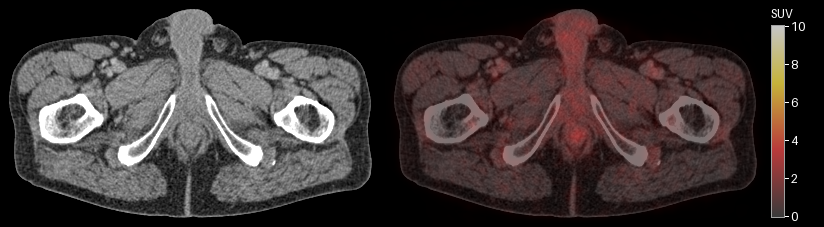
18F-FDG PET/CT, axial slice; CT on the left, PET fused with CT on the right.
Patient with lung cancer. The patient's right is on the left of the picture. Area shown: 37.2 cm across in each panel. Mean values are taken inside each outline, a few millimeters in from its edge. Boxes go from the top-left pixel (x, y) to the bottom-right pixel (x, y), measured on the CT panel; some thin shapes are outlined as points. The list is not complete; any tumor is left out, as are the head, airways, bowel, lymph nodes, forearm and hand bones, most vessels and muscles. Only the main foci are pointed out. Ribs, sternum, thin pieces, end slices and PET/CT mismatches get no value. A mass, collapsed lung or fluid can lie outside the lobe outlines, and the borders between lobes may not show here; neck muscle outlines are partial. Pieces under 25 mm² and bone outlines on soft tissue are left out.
Pelvis.
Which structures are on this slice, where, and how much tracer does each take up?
Left gluteus maximus, (214, 149) to (347, 200), SUVmean 0.5. The right gluteus maximus is at (37, 150) to (164, 197), SUVmean 0.5. The left iliopsoas is at (277, 86) to (295, 98). Right iliopsoas: (83, 83) to (99, 100). Left inferior pubic (ischiopubic) ramus and ischium, outline (206, 95) (214, 101) (220, 116) (235, 135) (259, 146) (262, 157) (257, 165) (244, 162) (229, 147) (209, 114), SUVmean 0.7. Right inferior pubic (ischiopubic) ramus and ischium, outline (171, 95) (174, 97) (173, 110) (148, 153) (131, 165) (120, 162) (120, 148) (139, 140) (154, 127), SUVmean 0.7. Left femur, (274, 96) to (334, 142), SUVmean 0.5. Right femur, (38, 94) to (103, 143), SUVmean 0.4.